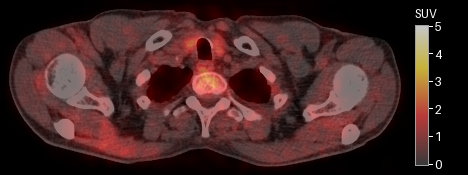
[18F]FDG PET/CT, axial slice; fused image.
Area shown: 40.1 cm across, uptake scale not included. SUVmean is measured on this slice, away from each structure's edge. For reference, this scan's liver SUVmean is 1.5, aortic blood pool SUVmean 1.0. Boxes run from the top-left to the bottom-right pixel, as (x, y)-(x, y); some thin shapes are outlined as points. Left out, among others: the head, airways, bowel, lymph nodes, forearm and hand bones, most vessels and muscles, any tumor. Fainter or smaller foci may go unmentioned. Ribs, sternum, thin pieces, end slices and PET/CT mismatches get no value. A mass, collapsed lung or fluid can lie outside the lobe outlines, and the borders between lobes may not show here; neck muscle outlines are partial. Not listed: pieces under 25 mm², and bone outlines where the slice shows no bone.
Level of the thoracic inlet.
On this slice:
Left upper lobe: (230, 71)-(269, 102); SUVmean about 0.5, well below the liver
Right upper lobe: (148, 66)-(190, 100); SUVmean about 0.5, well below the liver
Left thyroid lobe: (204, 32)-(223, 57)
Right thyroid lobe: (184, 31)-(203, 53)
Left deep back muscles: (211, 114)-(236, 136); SUVmean about 0.8
Right deep back muscles: (170, 112)-(198, 134); SUVmean about 0.5
Left clavicle: (234, 37)-(259, 55); SUVmean about 0.4
Right clavicle: (145, 30)-(171, 51); SUVmean about 0.3
Left humerus: (331, 64)-(368, 105); SUVmean about 0.3
Right humerus: (45, 53)-(85, 100); SUVmean about 0.3
Left scapula: (303, 91)-(353, 120) and (342, 124)-(359, 143); SUVmean about 0.7
Right scapula: (65, 86)-(113, 115) and (54, 119)-(73, 138); SUVmean about 0.7
Vertebrae (parts of two levels): (193, 72)-(226, 93) and (188, 97)-(198, 102) and (217, 98)-(227, 105) and outline (187, 100) (198, 103) (205, 109) (216, 104) (224, 106) (229, 103) (229, 105) (217, 110) (210, 117) (207, 124) (207, 136) (202, 136) (201, 117) (195, 108) (188, 105) and (174, 106)-(184, 114) and (228, 109)-(241, 119); SUVmean about 2.1
Right ribs: (137, 71)-(149, 85) and (137, 97)-(149, 108)
Left ribs: (261, 67)-(273, 82) and (227, 92)-(258, 119) and (274, 95)-(286, 108)